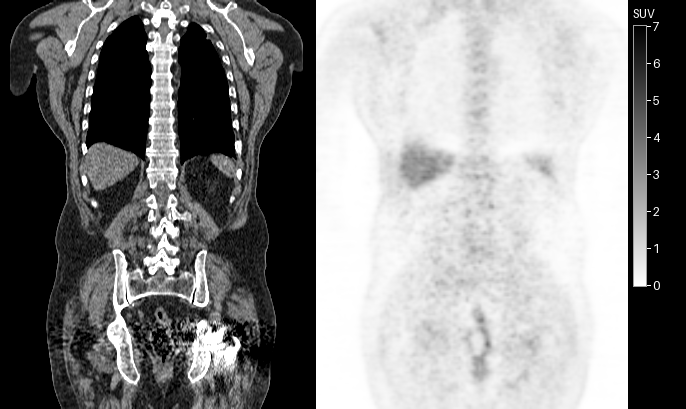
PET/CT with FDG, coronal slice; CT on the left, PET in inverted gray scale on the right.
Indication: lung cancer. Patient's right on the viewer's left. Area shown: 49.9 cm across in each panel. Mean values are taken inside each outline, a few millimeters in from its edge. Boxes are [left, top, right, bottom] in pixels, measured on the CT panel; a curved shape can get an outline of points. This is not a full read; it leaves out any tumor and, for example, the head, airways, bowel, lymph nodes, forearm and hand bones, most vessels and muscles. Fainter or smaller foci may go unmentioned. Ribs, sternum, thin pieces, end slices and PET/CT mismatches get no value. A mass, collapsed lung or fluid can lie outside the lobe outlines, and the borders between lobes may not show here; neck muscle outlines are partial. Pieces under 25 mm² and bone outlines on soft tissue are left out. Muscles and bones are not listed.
The plane lies in the back part of the trunk.
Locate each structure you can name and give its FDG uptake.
Liver, [84, 144, 138, 188], SUVmean 2.6. The left lower lobe is at [178, 38, 234, 162], SUVmean 0.4, well below the liver. The right lower lobe is at [86, 62, 150, 157], SUVmean 0.4, well below the liver. Left upper lobe at [183, 24, 206, 40]. Right upper lobe, [97, 17, 147, 72], SUVmean 0.4, well below the liver. Spleen, [210, 154, 234, 175], SUVmean 1.9, below the liver.